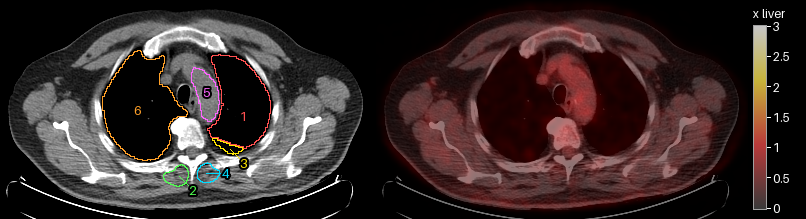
PET/CT with FDG, axial view; left: CT; right: fused PET/CT.
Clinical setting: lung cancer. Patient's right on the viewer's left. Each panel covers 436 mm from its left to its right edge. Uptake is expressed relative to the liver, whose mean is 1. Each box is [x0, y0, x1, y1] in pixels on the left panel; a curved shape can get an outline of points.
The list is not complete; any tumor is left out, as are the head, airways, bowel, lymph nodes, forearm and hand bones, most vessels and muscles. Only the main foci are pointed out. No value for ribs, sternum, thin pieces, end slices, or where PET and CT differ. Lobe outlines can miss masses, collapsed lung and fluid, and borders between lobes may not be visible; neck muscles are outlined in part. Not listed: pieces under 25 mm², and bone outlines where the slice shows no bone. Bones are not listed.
The slice passes through the chest.
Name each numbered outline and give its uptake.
1: left upper lobe, mean uptake 0.2 times the liver's
2: right deep back muscles, mean uptake 0.4 times the liver's
3: left lower lobe
4: left deep back muscles, mean uptake 0.3 times the liver's
5: aorta, mean uptake 0.8 times the liver's
6: right upper lobe, mean uptake 0.3 times the liver's